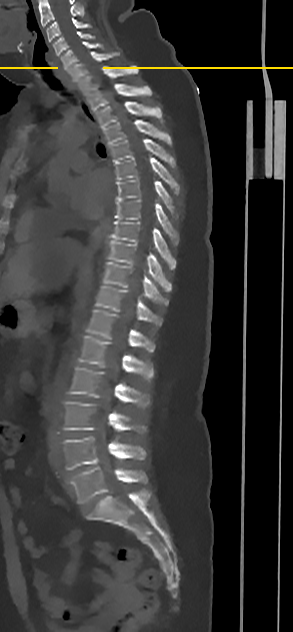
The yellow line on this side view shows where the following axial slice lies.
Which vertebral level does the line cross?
The line runs through the body of C6.
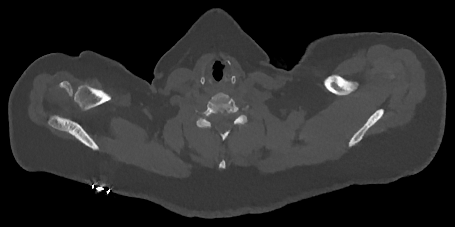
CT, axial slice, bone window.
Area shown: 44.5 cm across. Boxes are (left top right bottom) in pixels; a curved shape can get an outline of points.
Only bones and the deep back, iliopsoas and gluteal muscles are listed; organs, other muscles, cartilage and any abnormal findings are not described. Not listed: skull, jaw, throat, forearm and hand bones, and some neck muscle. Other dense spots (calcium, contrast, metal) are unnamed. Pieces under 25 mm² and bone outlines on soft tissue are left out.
[{"structure": "part of C5", "location": "(214 94 227 98)"}, {"structure": "C6 vertebra", "location": "(204 97 236 115)"}, {"structure": "part of C7", "location": "(234 116 249 124) and (219 128 232 141) and (196 119 209 125) and (219 159 226 168)"}, {"structure": "left clavicle", "location": "(322 76 359 95)"}, {"structure": "right clavicle", "location": "(75 87 113 109)"}, {"structure": "left humerus", "location": "(382 65 401 87)"}, {"structure": "left scapula", "location": "outline 377,110 384,110 381,118 353,147 348,147 349,140 365,124 369,116"}, {"structure": "right scapula", "location": "outline 56,111 77,122 94,140 100,152 95,152 77,136 51,124 51,117 and (53 82 74 105)"}, {"structure": "left deep back muscles (part)", "location": "(230 128 257 160)"}, {"structure": "right deep back muscles (part)", "location": "(189 131 217 159)"}]